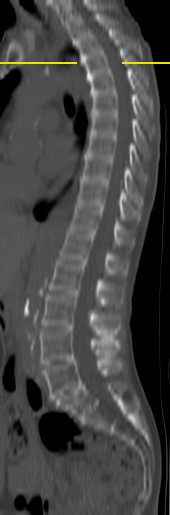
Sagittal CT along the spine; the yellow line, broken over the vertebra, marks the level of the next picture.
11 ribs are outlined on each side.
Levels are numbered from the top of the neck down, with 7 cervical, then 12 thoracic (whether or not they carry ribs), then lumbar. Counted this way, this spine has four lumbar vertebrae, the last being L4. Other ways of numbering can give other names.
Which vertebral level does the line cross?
The line runs through the body of T4.
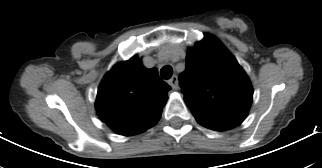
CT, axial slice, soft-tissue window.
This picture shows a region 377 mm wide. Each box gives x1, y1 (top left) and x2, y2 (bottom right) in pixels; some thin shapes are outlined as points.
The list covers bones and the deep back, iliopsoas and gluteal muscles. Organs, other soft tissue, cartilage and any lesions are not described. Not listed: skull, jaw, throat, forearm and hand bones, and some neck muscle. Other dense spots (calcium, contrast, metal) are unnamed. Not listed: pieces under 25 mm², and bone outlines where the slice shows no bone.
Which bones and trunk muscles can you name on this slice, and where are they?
The T4 vertebra is at x1=165 y1=94 x2=188 y2=119 and x1=163 y1=126 x2=191 y2=140. Part of T5 at x1=181 y1=125 x2=188 y2=129. The left 2nd rib is at x1=236 y1=56 x2=249 y2=73. The left 3rd rib is at x1=253 y1=90 x2=258 y2=102. Left 4th rib at x1=242 y1=114 x2=253 y2=127. Left 5th rib at x1=196 y1=125 x2=220 y2=137. Right 1st rib: x1=108 y1=44 x2=129 y2=69. The right 2nd rib is at x1=89 y1=89 x2=96 y2=102. The right 3rd rib is at x1=92 y1=118 x2=101 y2=127. Right 4th rib at x1=111 y1=135 x2=127 y2=141. Sternum: x1=138 y1=26 x2=188 y2=47. The left scapula is at outline 280,84 283,84 284,87 274,94 270,109 258,123 254,135 257,140 254,143 242,145 253,133 260,117 268,109 271,103 273,86. Right scapula: outline 52,94 64,102 71,117 84,132 105,142 110,149 89,141 80,150 71,147 70,144 78,137 77,133 58,108 48,105 46,98. Left deep back muscles: x1=181 y1=132 x2=204 y2=146. Right deep back muscles: x1=149 y1=133 x2=174 y2=147.